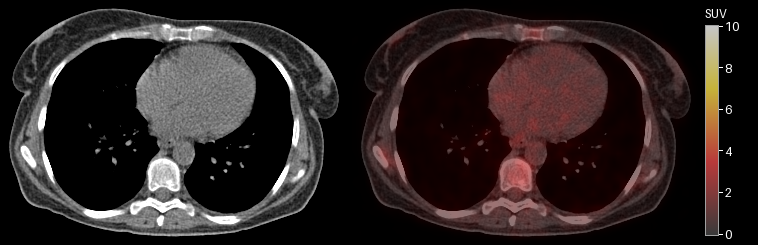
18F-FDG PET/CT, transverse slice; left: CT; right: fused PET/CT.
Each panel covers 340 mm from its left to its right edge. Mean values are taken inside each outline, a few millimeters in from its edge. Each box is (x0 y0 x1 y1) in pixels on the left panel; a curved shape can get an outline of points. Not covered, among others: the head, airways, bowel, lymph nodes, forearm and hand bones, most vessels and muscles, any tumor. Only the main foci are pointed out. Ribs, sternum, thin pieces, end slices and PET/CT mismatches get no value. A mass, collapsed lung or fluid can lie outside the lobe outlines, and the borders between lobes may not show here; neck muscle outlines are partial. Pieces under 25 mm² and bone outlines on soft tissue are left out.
The slice passes through the chest.
The lower lobe of the left lung is at (184 105 293 212), mean SUV 0.5. Lower lobe of the right lung (44 101 157 209): mean SUV 0.5. Middle lobe of the right lung (50 39 162 112): mean SUV 0.4. Upper lobe of the left lung, (237 44 290 118), mean SUV 0.3. Heart muscle outline 234,62 253,71 256,98 240,126 223,135 211,135 207,128 228,124 243,109 249,93 246,74 242,70 231,70 203,89 186,93 183,98 181,93 214,68: mean SUV 0.9. Left atrium, (155 105 205 135), mean SUV 1.4. Right atrium (135 67 179 118): mean SUV 1.4. The left ventricle is at (183 70 248 127), mean SUV 1.3. The right ventricle is at (161 45 234 93), mean SUV 1.2. Aorta (172 142 194 164): mean SUV 1.3. Left paraspinal muscles, (166 210 202 226), mean SUV 0.8. Right paraspinal muscles, (127 208 156 224), mean SUV 0.8. The right scapula is at (21 146 35 165). Sternum: (167 28 192 39). Vertebrae (parts of two levels), (147 159 179 190) and (131 198 193 213) and (157 216 162 224), mean SUV 2.2. Right ribs: (50 61 65 83) and (38 107 45 129) and (43 151 53 180) and (83 208 119 217). Left ribs at (271 56 291 86) and (292 119 297 144) and (274 165 288 192) and (207 216 240 223).